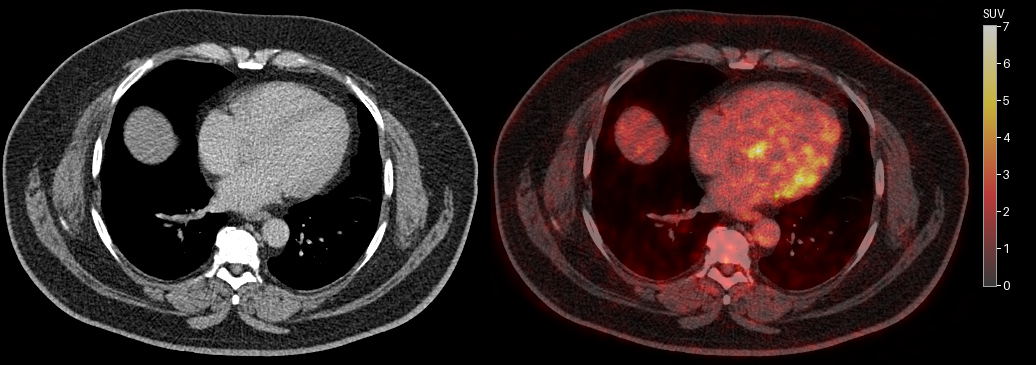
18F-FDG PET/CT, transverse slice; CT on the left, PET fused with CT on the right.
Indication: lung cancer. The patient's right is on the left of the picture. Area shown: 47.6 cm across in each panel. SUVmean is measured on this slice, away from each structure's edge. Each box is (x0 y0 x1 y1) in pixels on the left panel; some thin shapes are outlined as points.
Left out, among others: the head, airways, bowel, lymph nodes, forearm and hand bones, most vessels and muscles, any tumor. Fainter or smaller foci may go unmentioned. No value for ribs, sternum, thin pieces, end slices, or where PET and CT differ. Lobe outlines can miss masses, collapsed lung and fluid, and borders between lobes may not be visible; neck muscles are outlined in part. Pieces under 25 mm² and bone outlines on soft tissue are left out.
Lower chest and upper abdomen.
[{"structure": "liver", "location": "(124 109 173 161)", "uptake": "mean SUV 2.0"}, {"structure": "lower lobe of the left lung", "location": "(268 196 379 289)", "uptake": "mean SUV 0.7"}, {"structure": "lower lobe of the right lung", "location": "(101 141 227 278)", "uptake": "mean SUV 0.6"}, {"structure": "middle lobe of the right lung", "location": "outline 174,61 217,65 233,76 196,104 191,134 196,142 197,171 181,161 177,152 180,138 172,122 150,104 137,104 131,109 120,127 122,140 106,149 112,119 124,93 161,65", "uptake": "mean SUV 0.2"}, {"structure": "upper lobe of the left lung", "location": "(324 104 380 203)", "uptake": "mean SUV 0.1"}, {"structure": "heart muscle", "location": "outline 323,101 339,105 347,113 351,127 347,151 325,185 310,194 288,194 284,187 305,181 328,165 343,134 340,116 334,111 311,112 277,140 256,146 254,141 291,110", "uptake": "mean SUV 3.0"}, {"structure": "left atrium", "location": "(218 161 283 209)", "uptake": "mean SUV 2.2"}, {"structure": "right atrium", "location": "(197 109 245 174)", "uptake": "mean SUV 1.7"}, {"structure": "left ventricle", "location": "(252 112 342 186)", "uptake": "mean SUV 2.7"}, {"structure": "right ventricle", "location": "(229 82 323 141)", "uptake": "mean SUV 1.9"}, {"structure": "aorta", "location": "(261 218 290 248)", "uptake": "mean SUV 2.4"}, {"structure": "left paraspinal muscles", "location": "(241 286 291 317)", "uptake": "mean SUV 1.0"}, {"structure": "right paraspinal muscles", "location": "(175 281 230 312)", "uptake": "mean SUV 1.2"}, {"structure": "sternum", "location": "(239 57 262 68)"}, {"structure": "vertebrae (parts of two levels)", "location": "(217 230 256 265) and (217 272 254 288) and (232 295 237 303)"}, {"structure": "right ribs", "location": "outline 147,61 150,61 150,66 147,66 139,77 116,100 112,101 118,87 135,70 143,67 and (92 139 100 177) and (92 210 119 260) and (205 255 218 275)"}, {"structure": "left ribs", "location": "(354 87 382 128) and (385 161 391 195) and (357 224 385 269) and (253 262 259 277)"}]